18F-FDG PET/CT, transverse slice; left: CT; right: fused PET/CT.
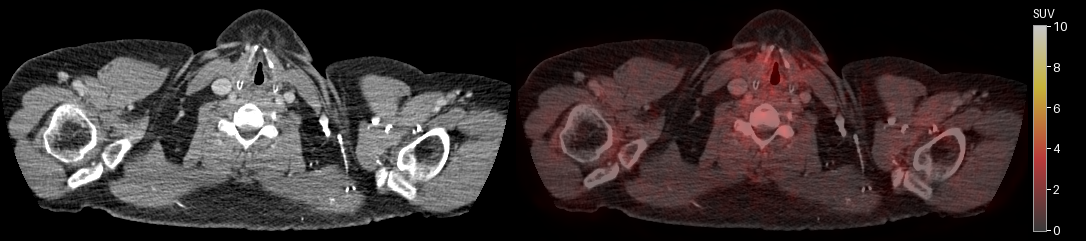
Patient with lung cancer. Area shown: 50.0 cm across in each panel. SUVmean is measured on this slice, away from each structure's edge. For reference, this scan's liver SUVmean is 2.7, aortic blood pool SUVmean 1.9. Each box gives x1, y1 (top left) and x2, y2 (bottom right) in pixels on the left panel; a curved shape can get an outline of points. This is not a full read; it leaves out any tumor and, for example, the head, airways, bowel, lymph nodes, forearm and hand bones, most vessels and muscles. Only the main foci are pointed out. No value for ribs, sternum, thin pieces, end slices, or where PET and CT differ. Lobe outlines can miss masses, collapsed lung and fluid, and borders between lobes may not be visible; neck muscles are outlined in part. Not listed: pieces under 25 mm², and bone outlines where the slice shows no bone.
Middle of the neck.
Left deep back muscles (part), x1=254 y1=143 x2=273 y2=168, SUVmean about 0.8. Right deep back muscles (part) x1=206 y1=140 x2=234 y2=168: SUVmean about 1.0. The left clavicle is at x1=376 y1=169 x2=388 y2=186. Right clavicle, x1=103 y1=137 x2=133 y2=167, SUVmean about 1.0. Left humerus x1=397 y1=128 x2=448 y2=182: SUVmean about 0.8. Right humerus x1=44 y1=103 x2=96 y2=162: SUVmean about 0.5. Left scapula, x1=387 y1=170 x2=415 y2=199, SUVmean about 0.7. Right scapula x1=69 y1=165 x2=101 y2=187: SUVmean about 0.6. Cervical vertebrae (parts of two levels) x1=237 y1=105 x2=262 y2=125 and x1=235 y1=114 x2=240 y2=124 and x1=218 y1=120 x2=256 y2=147 and x1=260 y1=126 x2=277 y2=136: SUVmean about 2.0.